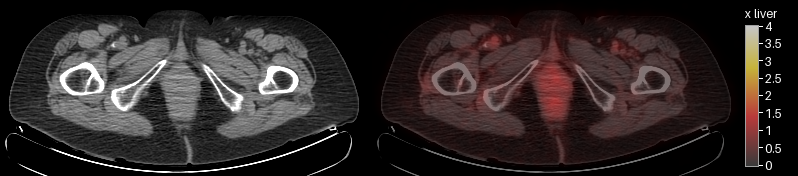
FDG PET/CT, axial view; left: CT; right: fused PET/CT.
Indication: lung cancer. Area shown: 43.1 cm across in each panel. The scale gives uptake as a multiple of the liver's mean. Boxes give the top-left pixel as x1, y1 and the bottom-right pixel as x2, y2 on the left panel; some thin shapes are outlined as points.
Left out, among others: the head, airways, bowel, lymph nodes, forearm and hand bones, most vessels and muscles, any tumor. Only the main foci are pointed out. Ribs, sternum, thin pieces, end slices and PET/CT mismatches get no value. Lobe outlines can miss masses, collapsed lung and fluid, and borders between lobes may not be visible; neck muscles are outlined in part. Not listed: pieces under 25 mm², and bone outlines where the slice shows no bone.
The slice passes through the pelvis.
Anatomy and uptake:
Left gluteus maximus: x1=220 y1=100 x2=308 y2=137; mean uptake 0.2 times the liver's
Right gluteus maximus: x1=52 y1=98 x2=150 y2=134; mean uptake 0.2 times the liver's
Right iliopsoas: x1=93 y1=52 x2=105 y2=67
Left inferior pubic (ischiopubic) ramus and ischium: outline 202,64 242,97 239,110 233,111 223,102; mean uptake 0.2 times the liver's
Right inferior pubic (ischiopubic) ramus and ischium: outline 163,60 166,61 164,65 138,92 131,106 126,110 118,108 111,98 112,91 137,81; mean uptake 0.3 times the liver's
Left femur: x1=259 y1=66 x2=298 y2=94; mean uptake 0.2 times the liver's
Right femur: x1=59 y1=62 x2=103 y2=95; mean uptake 0.2 times the liver's